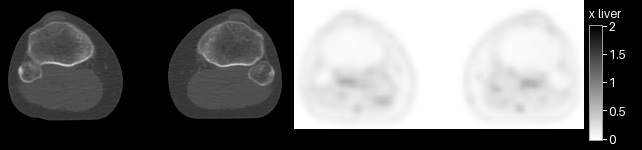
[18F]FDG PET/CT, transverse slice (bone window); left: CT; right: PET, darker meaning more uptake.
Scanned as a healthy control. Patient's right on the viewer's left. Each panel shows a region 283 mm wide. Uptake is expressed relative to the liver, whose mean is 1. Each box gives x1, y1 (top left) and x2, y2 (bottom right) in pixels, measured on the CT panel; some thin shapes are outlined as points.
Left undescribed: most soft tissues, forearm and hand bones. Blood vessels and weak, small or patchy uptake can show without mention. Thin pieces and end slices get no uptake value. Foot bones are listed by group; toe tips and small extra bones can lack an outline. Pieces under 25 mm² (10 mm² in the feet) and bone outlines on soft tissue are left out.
At or near the knees.
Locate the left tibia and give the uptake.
At x1=198 y1=21 x2=263 y2=68; mean uptake 0.1 times the liver's.
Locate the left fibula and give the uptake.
At x1=248 y1=61 x2=273 y2=85; mean uptake 0.1 times the liver's.
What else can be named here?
Right fibula: x1=18 y1=61 x2=42 y2=82; mean uptake 0.1 times the liver's
Right tibia: x1=28 y1=21 x2=93 y2=67; mean uptake 0.1 times the liver's